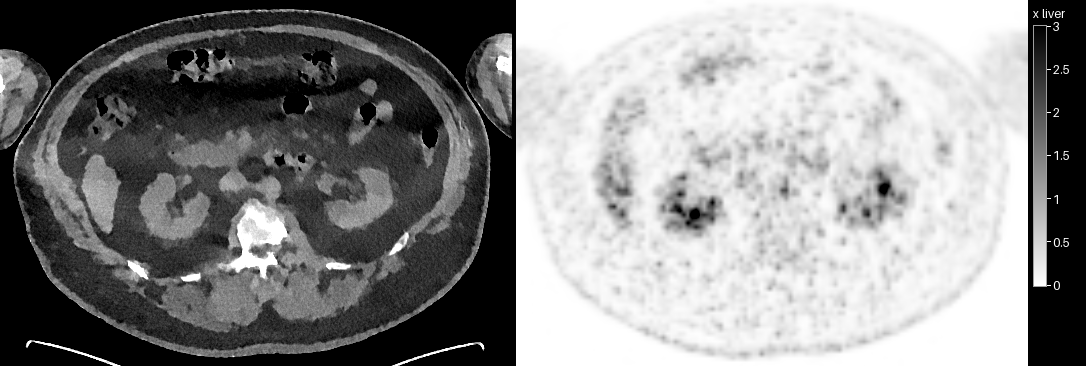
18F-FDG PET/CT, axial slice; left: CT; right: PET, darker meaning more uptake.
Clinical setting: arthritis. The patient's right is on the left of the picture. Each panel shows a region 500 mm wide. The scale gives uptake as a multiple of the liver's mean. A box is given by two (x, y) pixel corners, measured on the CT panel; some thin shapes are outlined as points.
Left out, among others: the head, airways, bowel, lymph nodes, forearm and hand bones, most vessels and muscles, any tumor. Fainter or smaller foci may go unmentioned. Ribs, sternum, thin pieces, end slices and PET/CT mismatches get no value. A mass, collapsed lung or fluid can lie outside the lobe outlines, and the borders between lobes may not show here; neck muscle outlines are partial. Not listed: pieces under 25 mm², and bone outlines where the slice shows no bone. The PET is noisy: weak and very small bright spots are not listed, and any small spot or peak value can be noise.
The slice passes through the abdomen.
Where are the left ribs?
At (388, 233)-(407, 255) and (326, 262)-(350, 269).
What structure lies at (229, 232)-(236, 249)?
Right psoas.
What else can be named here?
Right kidney: (140, 172)-(209, 239); mean uptake 1.4 times the liver's
Liver: (83, 155)-(119, 229); mean uptake on this slice 1.2 times the whole liver's mean
Right deep back muscles: (169, 272)-(260, 326); mean uptake 0.2 times the liver's
Vertebra: (236, 214)-(284, 248) and outline (245, 255) (251, 255) (259, 260) (266, 260) (272, 255) (275, 263) (269, 263) (266, 266) (266, 272) (264, 273) (266, 280) (262, 277) (258, 265) (249, 266) (246, 262) (239, 262); mean uptake 0.6 times the liver's
Inferior vena cava: (219, 171)-(246, 191); mean uptake 0.8 times the liver's
Left psoas: (289, 218)-(302, 244)
Left deep back muscles: (271, 262)-(356, 317); mean uptake 0.2 times the liver's
Pancreas: (199, 138)-(243, 165); mean uptake 0.6 times the liver's
Right ribs: (129, 262)-(148, 278) and (181, 273)-(200, 281)
Left kidney: (327, 167)-(392, 228); mean uptake 1.2 times the liver's
Aorta: (259, 177)-(280, 199); mean uptake 1.1 times the liver's
On PET there is increased uptake at (348, 210)-(353, 216) and (362, 180)-(374, 196), in or next to the left kidney (highest among them: peak above 3 times the liver's mean, the top of the scale). Increased uptake in or close to the right kidney lies at (155, 203)-(170, 216), (169, 207)-(197, 228) and (192, 199)-(198, 207); brightest of these: peak above 3 times the liver's mean, the top of the scale.